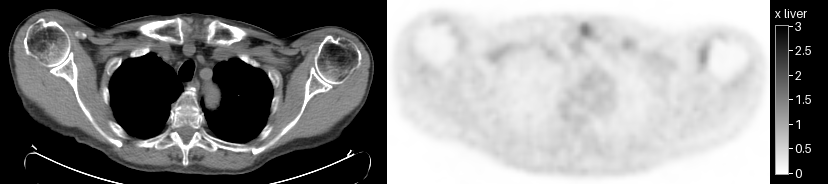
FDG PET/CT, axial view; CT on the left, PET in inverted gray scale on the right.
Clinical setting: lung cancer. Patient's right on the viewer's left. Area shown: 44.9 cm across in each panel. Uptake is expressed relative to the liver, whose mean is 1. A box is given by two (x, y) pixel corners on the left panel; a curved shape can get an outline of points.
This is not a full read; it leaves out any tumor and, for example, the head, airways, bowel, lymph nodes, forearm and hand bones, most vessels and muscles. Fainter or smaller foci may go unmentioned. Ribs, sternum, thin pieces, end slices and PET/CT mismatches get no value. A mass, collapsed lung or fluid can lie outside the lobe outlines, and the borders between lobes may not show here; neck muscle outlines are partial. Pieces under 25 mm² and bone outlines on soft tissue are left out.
The slice passes through the chest.
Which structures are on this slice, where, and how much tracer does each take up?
Upper lobe of the left lung (204, 59)-(272, 142): about 0.3 x liver. Upper lobe of the right lung (110, 53)-(182, 137): about 0.3 x liver. The aorta is at (206, 85)-(218, 107). Left paraspinal muscles at (191, 148)-(212, 160). Right paraspinal muscles at (158, 146)-(180, 160). Left clavicle, (208, 22)-(246, 44), about 0.4 x liver. Right clavicle, (139, 19)-(183, 42), about 0.3 x liver. Left humerus (315, 37)-(360, 84): about 0.1 x liver. Right humerus (24, 19)-(69, 67): about 0.1 x liver. Left scapula, outline (312, 68) (331, 86) (325, 91) (317, 92) (306, 102) (296, 121) (281, 138) (254, 153) (252, 148) (265, 145) (299, 113) (304, 100) (305, 83), about 0.4 x liver. Right scapula, outline (70, 52) (78, 69) (77, 91) (80, 98) (97, 125) (108, 135) (119, 138) (121, 145) (110, 141) (95, 126) (68, 81) (51, 71) and (76, 32)-(85, 37), about 0.4 x liver. Vertebrae (parts of three levels) (175, 92)-(198, 110) and (173, 112)-(199, 128) and (155, 133)-(180, 149) and (189, 133)-(215, 150) and (178, 142)-(190, 164): about 0.7 x liver. Right ribs at (131, 49)-(147, 57) and (108, 60)-(120, 74) and (104, 89)-(108, 103) and (169, 111)-(173, 123) and (112, 123)-(124, 137) and (137, 126)-(170, 146). The left ribs are at (241, 57)-(257, 66) and (269, 74)-(277, 85) and (272, 98)-(276, 111) and (200, 115)-(204, 123) and (261, 127)-(269, 138) and outline (202, 128) (207, 135) (223, 142) (242, 145) (245, 150) (232, 150) (218, 146) (200, 132).
There is a focus of increased uptake in the chest, near the midline (up to 1.5 x liver), at (195, 26)-(200, 34).